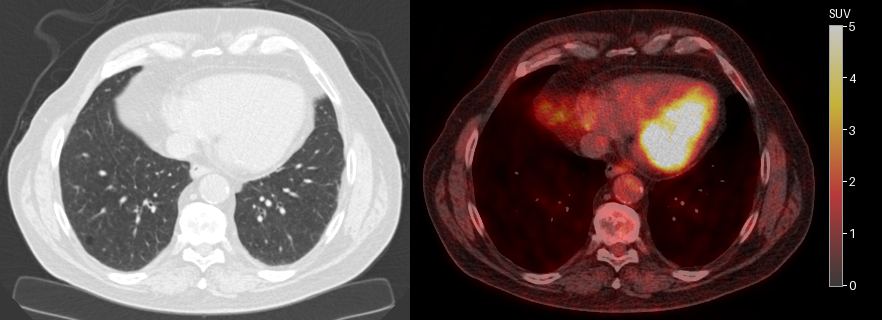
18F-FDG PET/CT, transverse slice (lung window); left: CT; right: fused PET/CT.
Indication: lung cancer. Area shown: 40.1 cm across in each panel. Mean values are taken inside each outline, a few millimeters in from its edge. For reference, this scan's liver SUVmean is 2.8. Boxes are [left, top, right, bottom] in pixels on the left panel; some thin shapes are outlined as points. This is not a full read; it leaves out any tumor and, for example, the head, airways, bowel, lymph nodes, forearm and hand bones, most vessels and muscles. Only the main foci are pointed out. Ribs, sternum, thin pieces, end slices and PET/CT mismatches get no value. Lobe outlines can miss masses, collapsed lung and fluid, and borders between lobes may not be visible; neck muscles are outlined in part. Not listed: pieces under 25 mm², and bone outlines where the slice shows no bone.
Chest.
Outlined structures:
Left lower lobe: [234, 125, 344, 266]; SUVmean 0.4, well below the liver
Right lower lobe: [58, 104, 191, 272]; SUVmean 0.4, well below the liver
Right middle lobe: outline 140,65 142,69 130,80 116,103 77,119 103,80; SUVmean 0.4, well below the liver
Left upper lobe: [312, 94, 336, 126]
Myocardium: outline 279,80 298,85 304,91 304,121 290,147 276,163 264,169 249,169 243,162 270,153 291,126 299,107 296,91 282,89 266,96 224,141 220,128 249,97; SUVmean 2.6, similar to the liver
Left atrium: [219, 142, 242, 164]
Right atrium: [162, 94, 216, 150]; SUVmean 1.5, below the liver
Left ventricle: [225, 90, 298, 161]; above SUV 5, the top of the scale
Right ventricle: [189, 73, 278, 129]; SUVmean 1.3, below the liver
Aorta: [199, 174, 228, 203]; SUVmean 1.7, below the liver
Inferior vena cava: [166, 134, 194, 158]
Left deep back muscles: [209, 267, 253, 292]; SUVmean 0.8
Right deep back muscles: [151, 265, 196, 290]; SUVmean 0.7
Vertebrae (parts of three levels): [180, 204, 224, 227] and [182, 225, 224, 244] and [183, 253, 224, 270] and [199, 279, 205, 287]
Right ribs: [52, 131, 62, 167] and [55, 204, 70, 235] and [178, 237, 182, 245] and [111, 273, 147, 283]
Left ribs: outline 312,64 315,64 324,74 331,89 338,96 339,104 332,101 319,80 311,72 309,66 and [346, 151, 355, 184] and [326, 213, 342, 243] and [259, 271, 293, 280]